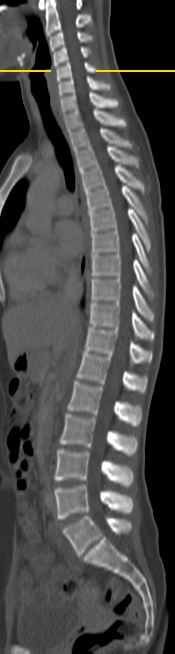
Sagittal CT along the spine; the yellow line, broken over the vertebra, marks the level of the next picture.
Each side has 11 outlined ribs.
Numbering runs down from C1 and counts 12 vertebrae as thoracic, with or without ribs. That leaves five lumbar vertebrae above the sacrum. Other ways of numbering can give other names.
Level: C5.
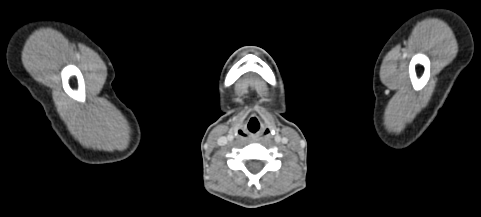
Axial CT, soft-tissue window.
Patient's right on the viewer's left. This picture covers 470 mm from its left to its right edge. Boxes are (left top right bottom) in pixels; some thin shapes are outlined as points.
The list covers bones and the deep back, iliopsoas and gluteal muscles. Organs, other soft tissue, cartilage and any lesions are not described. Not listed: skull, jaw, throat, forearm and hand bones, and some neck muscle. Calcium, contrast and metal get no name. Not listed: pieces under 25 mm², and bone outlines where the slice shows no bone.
Anatomy:
C5 vertebra: outline 250,144 265,149 275,147 280,155 275,157 270,151 270,160 244,157 239,161 252,175 258,174 269,163 280,163 278,168 269,169 259,177 258,188 249,184 249,177 240,168 232,168 228,163 229,160 235,161 241,153 238,150 234,156 227,156 233,149 239,150
Left humerus: (409 52 429 90)
Right humerus: (61 64 85 102)